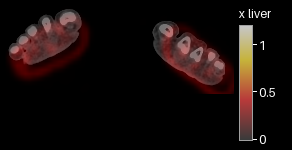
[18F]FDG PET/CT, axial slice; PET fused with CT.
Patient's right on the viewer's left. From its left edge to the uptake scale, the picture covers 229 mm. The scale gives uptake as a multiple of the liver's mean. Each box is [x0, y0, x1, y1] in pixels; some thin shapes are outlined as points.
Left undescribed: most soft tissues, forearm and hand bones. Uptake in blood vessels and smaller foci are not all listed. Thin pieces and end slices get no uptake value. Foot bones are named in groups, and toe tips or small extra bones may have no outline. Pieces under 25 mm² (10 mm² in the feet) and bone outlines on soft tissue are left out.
The slice passes through the ankles or feet.
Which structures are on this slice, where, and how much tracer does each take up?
| Structure | Location |
|---|---|
| left toe bones | [178, 36, 189, 52] and [159, 24, 172, 37] and [190, 47, 202, 60] and [208, 52, 214, 61] and [215, 62, 222, 69] |
| right toe bones | [60, 12, 74, 24] and [42, 18, 50, 33] and [28, 27, 35, 36] and [20, 37, 27, 43] and [13, 47, 16, 51] |